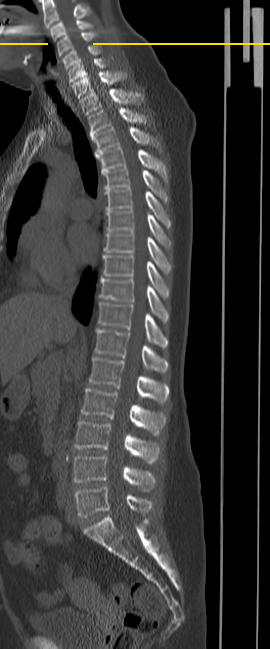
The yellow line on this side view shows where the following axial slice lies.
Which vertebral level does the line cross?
The line crosses the C4 vertebral body.
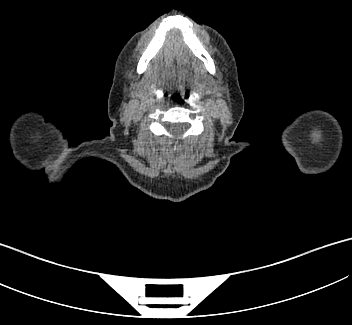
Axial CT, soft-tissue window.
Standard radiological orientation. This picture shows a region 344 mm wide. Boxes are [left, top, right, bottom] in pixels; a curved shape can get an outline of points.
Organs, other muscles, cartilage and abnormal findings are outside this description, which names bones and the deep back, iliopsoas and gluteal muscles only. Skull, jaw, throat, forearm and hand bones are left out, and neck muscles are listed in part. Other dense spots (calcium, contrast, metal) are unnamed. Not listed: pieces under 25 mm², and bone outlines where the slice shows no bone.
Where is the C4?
Outline 172,107 193,111 188,114 191,120 202,117 202,130 185,136 192,125 188,120 163,120 165,115 162,113 156,119 149,116 157,109 165,112 and [151, 126, 167, 134].
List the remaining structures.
Part of C5: [151, 123, 159, 126]